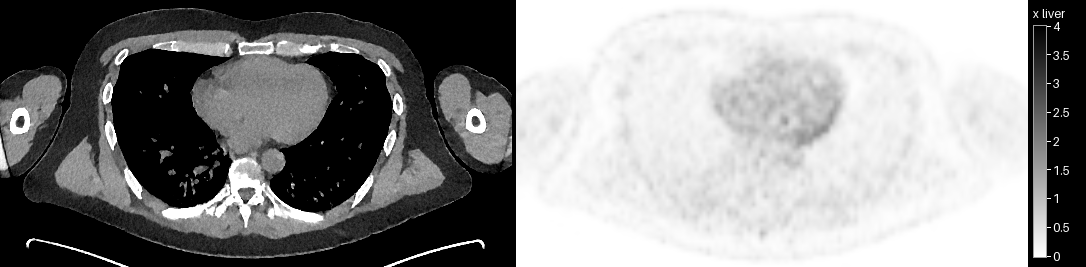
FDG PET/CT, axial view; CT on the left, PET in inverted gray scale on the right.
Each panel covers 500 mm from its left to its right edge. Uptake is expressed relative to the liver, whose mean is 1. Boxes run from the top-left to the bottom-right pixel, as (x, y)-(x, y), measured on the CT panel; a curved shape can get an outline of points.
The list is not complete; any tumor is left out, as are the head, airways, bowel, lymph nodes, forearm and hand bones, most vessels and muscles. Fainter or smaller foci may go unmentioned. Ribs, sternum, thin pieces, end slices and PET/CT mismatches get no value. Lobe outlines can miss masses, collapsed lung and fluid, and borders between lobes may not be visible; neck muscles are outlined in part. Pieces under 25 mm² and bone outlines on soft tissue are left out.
The slice passes through the chest.
Left lower lobe (270, 116)-(390, 212): mean uptake 0.3 times the liver's. Right lower lobe (115, 113)-(231, 207): mean uptake 0.3 times the liver's. Right middle lobe, (112, 49)-(225, 126), mean uptake 0.2 times the liver's. Left upper lobe (308, 52)-(392, 125): mean uptake 0.2 times the liver's. Myocardium outline (298, 64) (313, 65) (325, 74) (330, 85) (330, 104) (322, 123) (310, 135) (296, 143) (283, 143) (278, 136) (300, 130) (317, 113) (321, 101) (317, 77) (300, 70) (284, 79) (270, 95) (257, 99) (250, 107) (248, 102) (275, 74): mean uptake 1.0 times the liver's. Left atrium (232, 114)-(277, 146): mean uptake 0.8 times the liver's. Right atrium (191, 79)-(243, 133): mean uptake 0.8 times the liver's. Left ventricle (249, 71)-(320, 135): mean uptake 0.9 times the liver's. Right ventricle (218, 56)-(293, 103): mean uptake 0.8 times the liver's. The aorta is at (261, 149)-(284, 172), mean uptake 0.8 times the liver's. Left deep back muscles (251, 211)-(296, 235): mean uptake 0.3 times the liver's. The right deep back muscles are at (197, 210)-(242, 232), mean uptake 0.4 times the liver's. The left humerus is at (467, 109)-(486, 134), mean uptake 0.2 times the liver's. The right humerus is at (9, 109)-(29, 134), mean uptake 0.2 times the liver's. Sternum: (238, 42)-(272, 54). Vertebrae (parts of two levels) at (213, 158)-(275, 218) and (241, 208)-(249, 227). Right ribs: (154, 42)-(177, 50) and (115, 50)-(126, 64) and (103, 84)-(111, 104) and (106, 122)-(116, 149) and (124, 168)-(142, 198) and outline (227, 185) (228, 195) (216, 203) (211, 213) (203, 211) (177, 218) (163, 213) (169, 208) (193, 208) (207, 204). Left ribs: (331, 44)-(357, 52) and (378, 59)-(390, 75) and (394, 94)-(402, 115) and (383, 131)-(394, 155) and (351, 176)-(371, 207) and outline (265, 184) (286, 205) (317, 214) (320, 220) (305, 221) (281, 214) (264, 194).